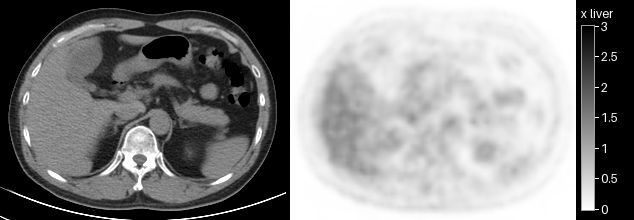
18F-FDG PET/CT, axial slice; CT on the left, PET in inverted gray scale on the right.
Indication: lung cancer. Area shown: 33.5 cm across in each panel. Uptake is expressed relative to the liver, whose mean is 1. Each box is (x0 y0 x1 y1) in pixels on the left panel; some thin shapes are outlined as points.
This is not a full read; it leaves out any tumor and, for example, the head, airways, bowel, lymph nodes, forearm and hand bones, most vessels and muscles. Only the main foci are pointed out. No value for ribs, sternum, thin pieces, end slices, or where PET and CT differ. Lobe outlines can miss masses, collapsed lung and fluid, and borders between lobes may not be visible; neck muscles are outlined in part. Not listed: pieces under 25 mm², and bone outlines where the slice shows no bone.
Abdomen.
| Structure | Location | Uptake |
|---|---|---|
| left adrenal | (178 119 186 128) | - |
| right adrenal | (106 120 126 133) | - |
| gallbladder | (68 44 101 88) | - |
| liver | (27 38 121 175) and (119 34 153 43) and (123 99 144 111) | mean uptake on this slice 1.0 times the whole liver's mean |
| pancreas | (177 99 228 134) and (152 74 178 85) | about 0.6 x liver |
| spleen | (202 136 247 176) | about 0.4 x liver |
| stomach with its contents | (114 34 191 75) | about 0.3 x liver |
| aorta | (149 110 169 134) | about 0.9 x liver |
| IVC | (115 103 139 119) | about 0.9 x liver |
| portal or splenic vein | (119 90 136 100) and (179 113 190 119) | - |
| left paraspinal muscles | (144 175 198 200) | about 0.3 x liver |
| right paraspinal muscles | (81 172 133 197) | about 0.4 x liver |
| vertebrae (parts of two levels) | (122 126 158 166) and (128 165 148 189) | - |
| right ribs | (32 63 40 76) and (23 92 28 103) and (23 128 29 144) and (101 151 122 174) and (48 171 64 181) | - |
| left ribs | (252 66 259 77) and (260 94 264 105) and (256 128 261 142) and (157 153 172 175) and (211 174 231 184) | - |